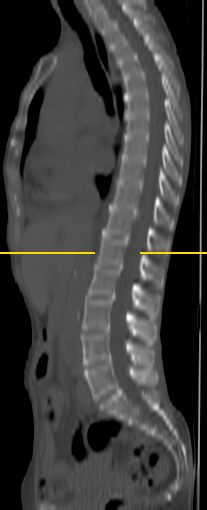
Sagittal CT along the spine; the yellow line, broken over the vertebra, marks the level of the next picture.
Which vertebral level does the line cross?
Level: L1.
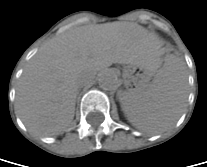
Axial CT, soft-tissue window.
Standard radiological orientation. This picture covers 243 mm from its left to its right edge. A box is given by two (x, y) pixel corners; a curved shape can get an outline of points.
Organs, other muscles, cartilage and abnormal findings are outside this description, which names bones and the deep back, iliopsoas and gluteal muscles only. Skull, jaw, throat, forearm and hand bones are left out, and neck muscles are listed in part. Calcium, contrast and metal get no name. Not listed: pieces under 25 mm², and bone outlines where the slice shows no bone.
Labeled structures:
- Part of T12: (95, 129)-(106, 148)
- L1 vertebra: outline (90, 91) (103, 93) (108, 101) (108, 115) (111, 120) (128, 128) (117, 127) (110, 134) (100, 125) (105, 120) (105, 115) (99, 110) (90, 111) (84, 117) (89, 126) (80, 138) (78, 125) (81, 121) (81, 100)
- Left 7th rib: (185, 56)-(191, 67)
- Left 8th rib: (188, 74)-(192, 84)
- Left 9th rib: (189, 92)-(193, 102)
- Left 10th rib: (177, 112)-(185, 125)
- Left 11th rib: (149, 134)-(161, 140)
- Left 12th rib: (133, 132)-(141, 135)
- Right 7th rib: (26, 49)-(36, 59)
- Right 8th rib: (17, 70)-(21, 77)
- Right 9th rib: (10, 89)-(13, 100)
- Right 10th rib: (17, 118)-(24, 129)
- Right 11th rib: (42, 138)-(53, 142)
- Left deep back muscles: (103, 132)-(139, 150)
- Right deep back muscles: (54, 135)-(91, 154)